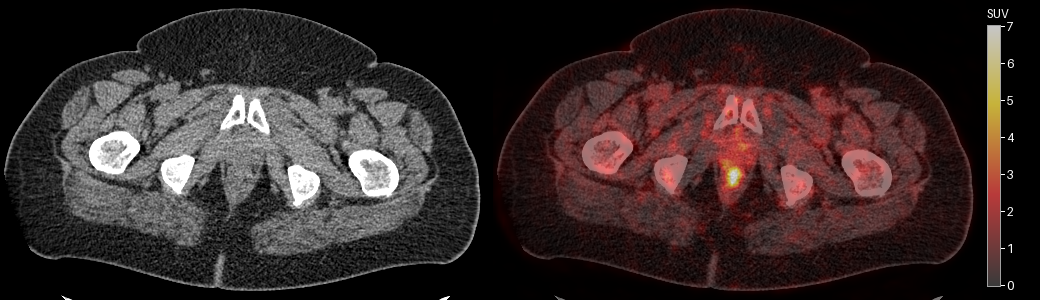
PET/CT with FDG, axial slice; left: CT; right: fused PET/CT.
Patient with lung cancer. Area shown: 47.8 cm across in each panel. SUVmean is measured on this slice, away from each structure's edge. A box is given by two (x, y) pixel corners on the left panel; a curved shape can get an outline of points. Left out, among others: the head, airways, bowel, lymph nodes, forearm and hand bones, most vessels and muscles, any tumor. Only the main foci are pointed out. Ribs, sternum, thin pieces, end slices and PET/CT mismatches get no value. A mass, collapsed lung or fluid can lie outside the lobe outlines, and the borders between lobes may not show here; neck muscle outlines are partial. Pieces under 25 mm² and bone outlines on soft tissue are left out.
The slice passes through the pelvis.
Left gluteus maximus, (254, 198)-(413, 254), SUVmean 0.6. The right gluteus maximus is at (71, 177)-(202, 244), SUVmean 0.6. Left iliopsoas, (351, 118)-(374, 145), SUVmean 1.2. Right iliopsoas (120, 102)-(143, 130): SUVmean 1.0. Left ischium, (288, 165)-(319, 207), SUVmean 1.6. The left pubic body is at (248, 98)-(268, 134), SUVmean 1.9. Right ischium, (161, 155)-(194, 193), SUVmean 1.7. The right pubic body is at (221, 95)-(243, 130), SUVmean 2.1. Left femur, (348, 149)-(398, 196), SUVmean 1.4. Right femur, (89, 131)-(139, 174), SUVmean 1.4.
Further areas of uptake in the abdomen or pelvis: (234, 167)-(247, 186); peak above SUV 7, the top of the scale.